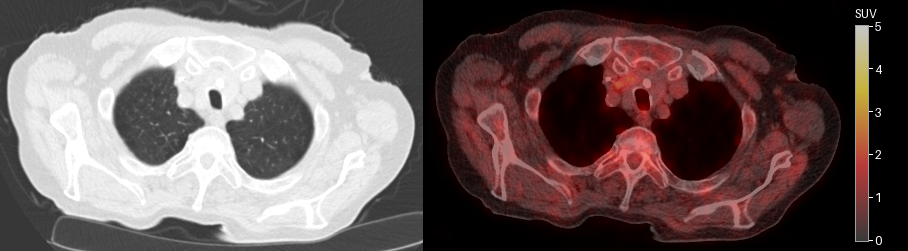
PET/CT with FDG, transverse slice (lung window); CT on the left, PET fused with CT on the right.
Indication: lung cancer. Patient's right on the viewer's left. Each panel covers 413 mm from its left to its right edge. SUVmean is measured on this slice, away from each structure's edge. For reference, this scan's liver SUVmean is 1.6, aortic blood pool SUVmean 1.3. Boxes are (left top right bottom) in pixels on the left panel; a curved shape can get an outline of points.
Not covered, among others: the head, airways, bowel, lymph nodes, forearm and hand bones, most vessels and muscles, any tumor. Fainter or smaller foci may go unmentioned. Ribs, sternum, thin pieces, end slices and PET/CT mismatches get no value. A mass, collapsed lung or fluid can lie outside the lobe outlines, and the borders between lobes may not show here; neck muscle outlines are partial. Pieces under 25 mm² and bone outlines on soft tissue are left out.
Thoracic level.
On this slice:
- Left upper lobe: (227 82 313 178); SUVmean 0.2, well below the liver
- Right upper lobe: (113 67 204 164); SUVmean 0.3, well below the liver
- Left thyroid lobe: (222 82 238 104); SUVmean 1.1, below the liver
- Right thyroid lobe: (195 82 214 107)
- Left deep back muscles: (208 179 236 207); SUVmean 0.7
- Right deep back muscles: (163 174 198 201); SUVmean 0.7
- Left clavicle: (239 65 255 80)
- Right clavicle: (185 58 201 74)
- Left scapula: outline 356,150 363,152 363,163 351,168 343,181 322,200 314,220 324,222 323,226 308,226 301,206 293,206 281,214 265,214 272,206 310,199 326,191 337,182 346,156; SUVmean 1.0
- Right scapula: outline 68,102 78,109 88,154 123,182 103,169 82,165 76,177 78,199 65,192 69,182 64,158 67,140 50,119 57,108; SUVmean 0.9
- Sternum: (186 36 254 68)
- Vertebrae (parts of two levels): (191 127 229 152) and outline 194,150 204,151 198,156 203,170 213,166 216,153 221,156 238,182 238,187 233,187 219,173 211,178 204,188 198,210 193,207 200,190 197,174 188,170 179,177 170,177 177,164 189,159; SUVmean 1.5
- Right ribs: (147 38 186 65) and (99 88 113 118) and (168 144 190 171) and (120 158 166 175)
- Left ribs: (257 52 296 80) and (314 105 327 140) and outline 230,151 243,173 256,181 275,181 288,176 296,176 298,180 275,192 251,189 242,183 230,165 227,159